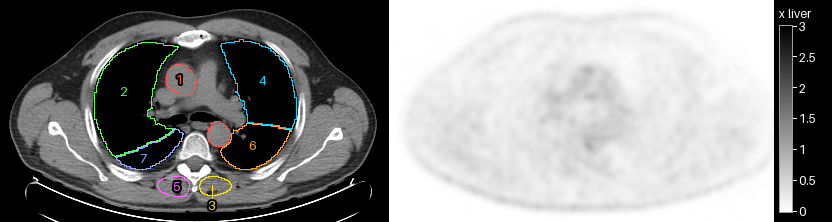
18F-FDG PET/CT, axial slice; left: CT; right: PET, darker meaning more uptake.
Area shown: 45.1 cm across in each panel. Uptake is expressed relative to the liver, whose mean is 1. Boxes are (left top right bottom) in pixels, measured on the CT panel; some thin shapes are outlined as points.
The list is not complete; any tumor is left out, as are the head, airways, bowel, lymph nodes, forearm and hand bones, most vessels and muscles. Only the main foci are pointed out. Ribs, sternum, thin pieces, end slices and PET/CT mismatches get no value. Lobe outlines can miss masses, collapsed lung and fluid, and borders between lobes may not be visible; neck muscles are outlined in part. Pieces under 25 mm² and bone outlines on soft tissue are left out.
The slice passes through the chest.
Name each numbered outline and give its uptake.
1: aorta, mean uptake 0.5 times the liver's
2: right upper lobe, mean uptake 0.2 times the liver's
3: left deep back muscles, mean uptake 0.2 times the liver's
4: left upper lobe, mean uptake 0.2 times the liver's
5: right deep back muscles, mean uptake 0.2 times the liver's
6: left lower lobe, mean uptake 0.3 times the liver's
7: right lower lobe, mean uptake 0.4 times the liver's
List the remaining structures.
Pulmonary artery: outline 208,62 214,65 216,90 241,112 244,117 242,123 227,120 205,103 190,107 180,106 196,91 200,68 and (169 108 176 111); mean uptake 0.5 times the liver's
Left scapula: outline 335,128 339,128 341,131 342,136 339,139 328,140 316,155 289,170 282,180 278,179 285,171 317,152
Right scapula: outline 51,122 55,122 59,125 66,137 69,147 81,158 91,163 100,170 106,178 105,180 100,178 98,171 91,164 78,158 69,149 62,135 50,133 48,127
Sternum: (176 29 211 47)
Vertebrae (parts of three levels): (180 133 209 159) and (179 164 188 170) and (201 166 208 170) and (178 167 209 183) and (192 186 196 191); mean uptake 0.7 times the liver's
Right ribs: (91 47 118 82) and (86 110 97 149) and (111 165 139 180)
Left ribs: (268 43 291 66) and (296 100 304 138) and (251 161 280 179)